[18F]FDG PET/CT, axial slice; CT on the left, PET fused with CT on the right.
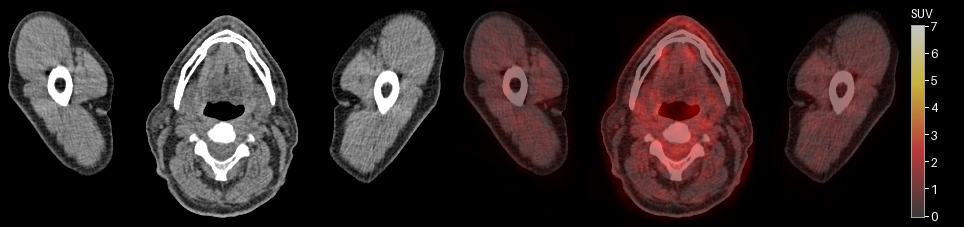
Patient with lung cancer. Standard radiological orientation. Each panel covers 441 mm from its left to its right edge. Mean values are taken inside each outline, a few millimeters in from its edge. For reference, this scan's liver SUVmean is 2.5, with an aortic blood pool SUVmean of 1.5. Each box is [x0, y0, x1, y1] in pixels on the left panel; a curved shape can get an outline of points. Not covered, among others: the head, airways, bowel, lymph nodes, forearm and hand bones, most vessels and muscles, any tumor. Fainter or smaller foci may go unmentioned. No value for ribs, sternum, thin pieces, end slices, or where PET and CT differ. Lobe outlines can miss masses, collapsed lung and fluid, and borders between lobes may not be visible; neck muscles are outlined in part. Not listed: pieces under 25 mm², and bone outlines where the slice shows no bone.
Level of the upper cervical spine.
The left humerus is at [374, 69, 398, 114], SUVmean about 0.9. Right humerus, [48, 65, 71, 106], SUVmean about 0.7. The cervical vertebrae (parts of two levels) are at [213, 123, 232, 142] and [190, 135, 197, 140] and [247, 135, 252, 140] and [195, 141, 203, 151] and outline 203,144 209,156 217,161 228,160 240,146 245,146 248,154 233,163 226,170 226,179 221,180 215,177 217,174 213,167 197,153.